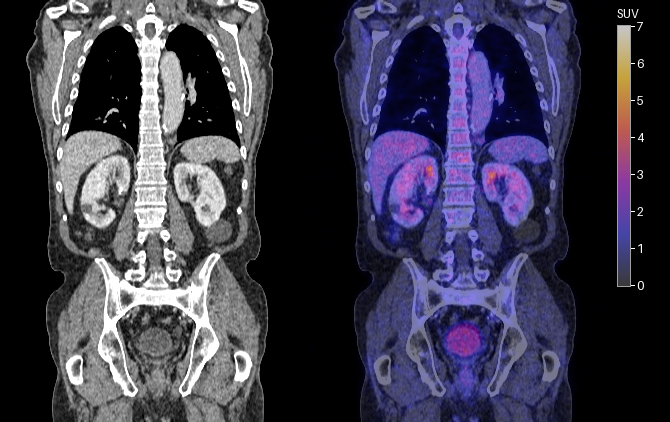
PET/CT with FDG, coronal view; CT on the left, PET fused with CT on the right.
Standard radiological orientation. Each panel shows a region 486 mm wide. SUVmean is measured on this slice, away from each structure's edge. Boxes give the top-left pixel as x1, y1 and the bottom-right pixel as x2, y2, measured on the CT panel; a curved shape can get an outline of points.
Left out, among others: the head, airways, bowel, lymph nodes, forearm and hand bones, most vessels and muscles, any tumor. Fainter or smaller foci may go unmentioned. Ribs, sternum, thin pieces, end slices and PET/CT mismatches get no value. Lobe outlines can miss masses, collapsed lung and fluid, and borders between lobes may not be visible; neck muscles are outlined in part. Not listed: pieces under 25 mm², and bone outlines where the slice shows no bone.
The plane lies in the back part of the trunk.
| Structure | Location | Uptake |
|---|---|---|
| urinary bladder | x1=168 y1=339 x2=170 y2=348 | - |
| left kidney | x1=173 y1=163 x2=225 y2=226 | SUVmean 2.2 |
| right kidney | x1=80 y1=156 x2=129 y2=228 | SUVmean 2.2 |
| liver | x1=60 y1=131 x2=120 y2=213 | SUVmean 2.0 |
| left lower lobe | x1=177 y1=66 x2=239 y2=145 | SUVmean 0.6 |
| right lower lobe | x1=67 y1=69 x2=140 y2=151 | SUVmean 0.6 |
| left upper lobe | x1=165 y1=24 x2=230 y2=100 | SUVmean 0.4 |
| right upper lobe | x1=78 y1=26 x2=139 y2=97 | SUVmean 0.5 |
| spleen | x1=181 y1=137 x2=239 y2=164 | SUVmean 1.7 |
| aorta | x1=160 y1=51 x2=183 y2=132 | SUVmean 1.7 |
| left deep back muscles | x1=154 y1=0 x2=172 y2=18 | SUVmean 0.9 |
| right deep back muscles | x1=125 y1=0 x2=145 y2=18 | SUVmean 0.8 |
| left gluteus maximus | x1=234 y1=399 x2=241 y2=410 | - |
| right gluteus maximus | x1=59 y1=313 x2=67 y2=342 and x1=81 y1=409 x2=83 y2=413 | SUVmean 0.7 |
| left gluteus medius | x1=209 y1=261 x2=254 y2=348 | SUVmean 0.6 |
| right gluteus medius | x1=65 y1=263 x2=101 y2=353 | SUVmean 0.6 |
| left gluteus minimus | outline 212,317 227,334 230,339 230,344 226,344 223,339 217,335 217,332 214,329 214,324 212,323 | - |
| right gluteus minimus | x1=86 y1=332 x2=98 y2=350 and x1=97 y1=315 x2=101 y2=323 | - |
| left psoas | x1=167 y1=188 x2=191 y2=250 | SUVmean 1.0 |
| left iliacus | x1=192 y1=266 x2=199 y2=277 | - |
| right psoas | x1=114 y1=191 x2=134 y2=256 | SUVmean 0.7 |
| left ilium, acetabulum and ischium | outline 211,253 218,253 219,256 211,268 208,279 205,308 208,322 218,339 218,346 204,362 189,393 183,397 179,393 179,383 186,376 196,331 194,319 187,314 190,307 191,285 194,283 197,287 200,284 201,279 198,278 198,274 | SUVmean 0.7 |
| right ilium, acetabulum and ischium | outline 96,257 100,259 102,257 111,273 117,278 117,307 122,314 115,323 115,329 122,345 127,374 136,388 136,393 132,397 123,393 121,384 115,382 113,378 109,362 98,352 98,343 104,327 106,285 104,284 101,268 94,260 | SUVmean 0.7 |
| sacrum | x1=118 y1=279 x2=190 y2=314 | SUVmean 1.1 |
| left clavicle | x1=217 y1=0 x2=233 y2=5 | - |
| right clavicle | x1=70 y1=0 x2=87 y2=12 | SUVmean 0.8 |
| left femur | x1=234 y1=351 x2=251 y2=382 | SUVmean 0.3 |
| right femur | x1=66 y1=354 x2=82 y2=385 | SUVmean 0.3 |
| left scapula | outline 219,21 234,23 236,26 238,50 246,64 251,83 249,110 246,115 243,108 244,81 236,41 229,31 219,25 and x1=238 y1=0 x2=257 y2=12 | SUVmean 0.9 |
| right scapula | outline 67,28 68,30 79,30 80,33 78,37 73,38 66,45 64,51 61,76 59,79 57,90 59,123 56,123 52,113 52,98 54,95 57,77 62,63 64,48 63,32 and x1=47 y1=6 x2=66 y2=18 | SUVmean 0.7 |
| vertebrae (parts of 17 levels) | x1=146 y1=4 x2=153 y2=12 and x1=137 y1=15 x2=161 y2=23 and x1=137 y1=24 x2=148 y2=40 and x1=153 y1=24 x2=164 y2=40 and x1=139 y1=41 x2=159 y2=55 and x1=141 y1=56 x2=158 y2=70 and x1=141 y1=71 x2=157 y2=85 and x1=141 y1=84 x2=157 y2=98 and x1=140 y1=99 x2=158 y2=113 and x1=139 y1=114 x2=159 y2=128 and x1=139 y1=131 x2=162 y2=147 and x1=137 y1=150 x2=164 y2=164 and x1=136 y1=167 x2=166 y2=185 and x1=135 y1=188 x2=164 y2=203 and x1=134 y1=208 x2=164 y2=226 and x1=137 y1=231 x2=147 y2=243 and x1=160 y1=231 x2=169 y2=239 and x1=164 y1=248 x2=175 y2=260 and x1=132 y1=249 x2=144 y2=262 and x1=125 y1=264 x2=144 y2=280 and x1=165 y1=266 x2=180 y2=280 and x1=144 y1=272 x2=166 y2=286 | SUVmean 1.9 |
| right ribs | x1=100 y1=17 x2=114 y2=27 and x1=123 y1=24 x2=131 y2=31 and x1=84 y1=39 x2=91 y2=52 and x1=136 y1=39 x2=139 y2=46 and x1=78 y1=56 x2=84 y2=67 and x1=71 y1=73 x2=77 y2=83 and x1=70 y1=88 x2=77 y2=98 and x1=64 y1=105 x2=72 y2=115 and x1=62 y1=124 x2=67 y2=136 and x1=57 y1=148 x2=61 y2=160 and x1=57 y1=182 x2=61 y2=190 and x1=63 y1=214 x2=65 y2=218 | - |
| left ribs | x1=168 y1=24 x2=175 y2=29 and x1=207 y1=36 x2=218 y2=46 and x1=161 y1=39 x2=164 y2=46 and x1=217 y1=51 x2=223 y2=61 and x1=222 y1=68 x2=229 y2=76 and x1=228 y1=83 x2=234 y2=91 and x1=233 y1=99 x2=238 y2=110 and x1=236 y1=120 x2=241 y2=132 and x1=241 y1=146 x2=244 y2=158 and x1=242 y1=180 x2=246 y2=188 and x1=237 y1=206 x2=240 y2=213 | - |
On PET there is increased uptake at x1=182 y1=173 x2=185 y2=177, in or next to the left kidney (peak SUV 4.4 in this picture). Increased uptake in or close to the right kidney lies at x1=119 y1=167 x2=122 y2=170; peak SUV 4.4 in this picture.